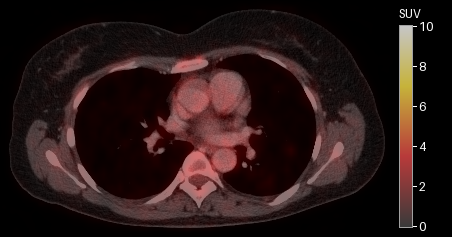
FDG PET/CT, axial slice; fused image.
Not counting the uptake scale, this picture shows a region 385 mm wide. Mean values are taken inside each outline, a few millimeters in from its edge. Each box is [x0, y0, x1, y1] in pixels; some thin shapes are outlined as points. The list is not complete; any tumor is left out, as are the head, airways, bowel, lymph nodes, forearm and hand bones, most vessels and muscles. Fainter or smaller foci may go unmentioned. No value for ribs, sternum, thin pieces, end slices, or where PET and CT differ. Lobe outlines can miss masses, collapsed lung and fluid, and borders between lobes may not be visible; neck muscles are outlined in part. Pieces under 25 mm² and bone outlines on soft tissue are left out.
The slice passes through the chest.
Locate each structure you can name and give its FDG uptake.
| Structure | Location | Uptake |
|---|---|---|
| left lower lobe | [223, 150, 304, 195] | SUVmean about 0.6 |
| right lower lobe | [75, 113, 191, 198] | SUVmean about 0.5 |
| right middle lobe | [78, 78, 168, 137] | SUVmean about 0.5 |
| left upper lobe | [219, 56, 315, 164] | SUVmean about 0.4 |
| right upper lobe | [106, 68, 178, 100] | - |
| left atrium | [202, 121, 218, 137] | - |
| aorta | [177, 87, 207, 112] and [212, 148, 236, 172] | SUVmean about 2.0 |
| pulmonary artery | [209, 73, 241, 109] and [248, 148, 254, 157] | SUVmean about 1.8 |
| left deep back muscles | [203, 193, 234, 212] | SUVmean about 0.7 |
| right deep back muscles | [162, 193, 194, 212] | SUVmean about 0.9 |
| left scapula | [308, 142, 343, 182] | - |
| right scapula | [46, 151, 84, 187] | - |
| sternum | [174, 59, 206, 72] | - |
| vertebrae (parts of two levels) | [183, 152, 201, 168] and [195, 161, 213, 177] and [182, 182, 194, 188] and [202, 182, 211, 188] and outline 212,184 216,189 209,192 202,199 199,206 187,192 180,188 180,185 182,185 188,189 202,190 | - |
| right ribs | [109, 62, 136, 72] and [74, 88, 87, 107] and [68, 130, 74, 146] and [78, 165, 101, 192] and [149, 173, 182, 202] | - |
| left ribs | [263, 56, 285, 67] and [305, 88, 316, 109] and [312, 138, 319, 160] and [213, 173, 221, 184] and [268, 187, 296, 204] | - |